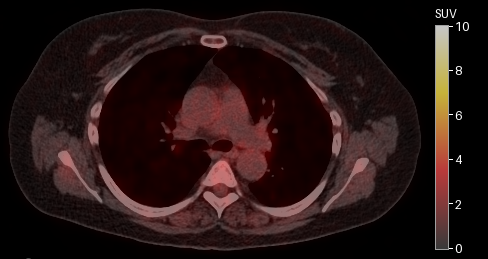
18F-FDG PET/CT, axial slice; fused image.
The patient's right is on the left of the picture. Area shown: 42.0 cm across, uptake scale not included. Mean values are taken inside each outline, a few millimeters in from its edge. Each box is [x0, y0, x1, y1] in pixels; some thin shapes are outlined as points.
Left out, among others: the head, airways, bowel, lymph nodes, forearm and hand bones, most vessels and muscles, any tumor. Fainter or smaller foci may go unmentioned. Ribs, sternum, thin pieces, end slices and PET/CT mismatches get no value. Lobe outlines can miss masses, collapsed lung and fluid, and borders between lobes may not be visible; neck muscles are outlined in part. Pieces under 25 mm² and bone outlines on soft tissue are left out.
Thoracic level.
Anatomy and uptake:
- Left lower lobe: [249, 155, 327, 204]; SUVmean about 0.6
- Right lower lobe: [108, 155, 208, 206]; SUVmean about 0.7
- Left upper lobe: [214, 47, 331, 158]; SUVmean about 0.6
- Right upper lobe: [98, 47, 214, 167]; SUVmean about 0.6
- Aorta: [183, 88, 216, 121] and [237, 148, 267, 180]; SUVmean about 1.5
- Pulmonary artery: [209, 87, 268, 149]; SUVmean about 1.5
- Left deep back muscles: [225, 204, 262, 226]; SUVmean about 1.1
- Right deep back muscles: [175, 202, 214, 226]; SUVmean about 1.0
- Left scapula: [323, 158, 367, 210]
- Right scapula: [58, 151, 99, 199]
- Sternum: [201, 35, 226, 47]
- Vertebra: [205, 161, 236, 186] and [204, 192, 238, 214]; SUVmean about 2.1
- Right ribs: [105, 70, 127, 94] and [91, 102, 101, 118] and [89, 124, 97, 144] and outline 100,167 123,195 145,207 171,207 195,194 202,182 203,187 181,208 162,215 145,215 126,206 111,191
- Left ribs: [308, 79, 327, 101] and [331, 111, 339, 126] and [332, 135, 339, 155] and outline 323,182 318,195 307,206 293,214 272,214 254,204 266,208 290,207 307,198